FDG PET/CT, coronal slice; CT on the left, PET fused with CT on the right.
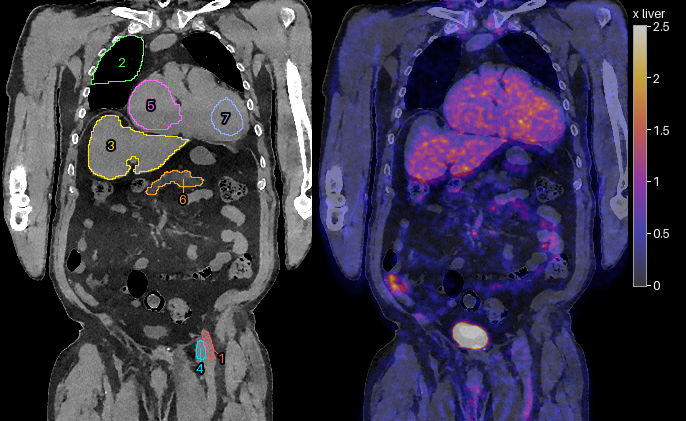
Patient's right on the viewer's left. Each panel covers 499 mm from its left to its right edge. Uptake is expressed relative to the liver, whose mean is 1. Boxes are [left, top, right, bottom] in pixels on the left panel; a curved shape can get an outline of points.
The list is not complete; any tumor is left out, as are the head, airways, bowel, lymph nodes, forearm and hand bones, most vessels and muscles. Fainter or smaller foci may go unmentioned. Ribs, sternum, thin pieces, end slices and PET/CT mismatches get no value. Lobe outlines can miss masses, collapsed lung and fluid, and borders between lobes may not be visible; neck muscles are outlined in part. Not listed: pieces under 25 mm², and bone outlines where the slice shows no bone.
The plane lies in the front part of the trunk.
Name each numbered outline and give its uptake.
1: left external iliac or femoral artery, about 0.5 x liver
2: upper lobe of the right lung, about 0.1 x liver
3: liver, mean uptake on this slice 0.9 times the whole liver's mean
4: left femoral vein, about 0.5 x liver
5: right atrium, about 0.9 x liver
6: pancreas, about 0.3 x liver
7: left ventricle, about 1.1 x liver
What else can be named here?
Bladder: [143, 326, 165, 338]; peak above the display maximum of 2.5 x liver
Middle lobe of the right lung: [88, 80, 132, 108]; about 0.1 x liver
Upper lobe of the left lung: [183, 31, 242, 89]; about 0.1 x liver
Stomach with its contents: [190, 146, 214, 164] and [140, 180, 145, 186]; about 0.4 x liver
Heart muscle: [197, 87, 248, 140]; about 1.1 x liver
Right ventricle: [173, 76, 218, 136]; about 1.0 x liver
Aorta: [164, 61, 185, 96]
Portal or splenic vein: [130, 157, 135, 161]
Pulmonary artery: [188, 67, 209, 78]; about 0.6 x liver
Left iliopsoas muscle: [218, 312, 224, 339]
Left clavicle: [178, 10, 195, 26] and [200, 0, 229, 10]; about 0.4 x liver
Right clavicle: [112, 6, 153, 25]; about 0.4 x liver
Left humerus: [286, 56, 311, 210] and [281, 6, 295, 25]; about 0.2 x liver
Right humerus: [9, 161, 29, 205]; about 0.2 x liver
Sternum: [157, 20, 160, 25]
Right ribs: [127, 24, 137, 33] and [112, 35, 121, 41] and [98, 49, 105, 55] and [88, 66, 95, 75] and [83, 87, 89, 96] and [79, 109, 84, 118] and [72, 134, 76, 144] and [68, 164, 73, 174]
Left ribs: [193, 21, 203, 29] and [210, 31, 219, 38] and [226, 45, 232, 51] and [236, 64, 243, 70] and [243, 81, 248, 89] and [247, 100, 252, 110] and [254, 126, 260, 135] and [261, 157, 264, 166] and [258, 179, 264, 189]
Increased uptake in or close to the bladder lies at [136, 322, 171, 348]; peak above the display maximum of 2.5 x liver. The bladder's uptake reaches beyond its CT outline.
There is increased uptake outside the named organs at [74, 276, 76, 280] (up to 2.1 x liver).